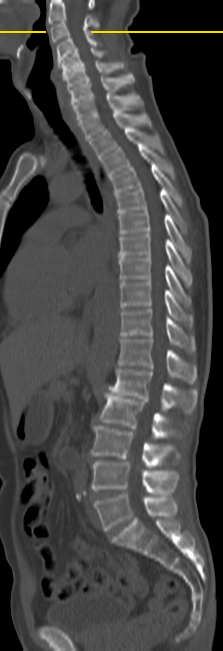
The yellow line on this side view shows where the following axial slice lies.
The slice is at C3.
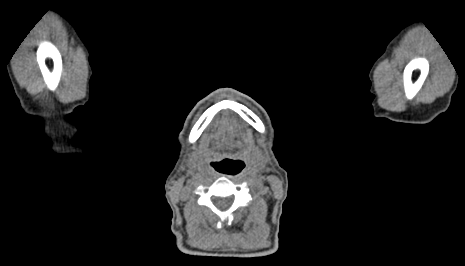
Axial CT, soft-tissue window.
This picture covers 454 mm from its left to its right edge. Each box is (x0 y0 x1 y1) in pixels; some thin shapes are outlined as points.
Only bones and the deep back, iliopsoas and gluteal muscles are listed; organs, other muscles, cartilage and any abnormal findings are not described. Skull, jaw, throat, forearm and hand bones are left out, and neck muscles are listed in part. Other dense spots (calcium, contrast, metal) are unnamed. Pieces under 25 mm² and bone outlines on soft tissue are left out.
| Structure | Location |
|---|---|
| C3 vertebra | outline 218,178 227,178 237,190 242,189 238,184 245,183 250,195 244,205 238,205 230,213 230,223 223,220 219,228 220,216 210,206 198,203 200,195 195,192 202,186 202,191 207,193 |
| left humerus | (403 57 428 99) |
| right humerus | (37 41 61 90) |